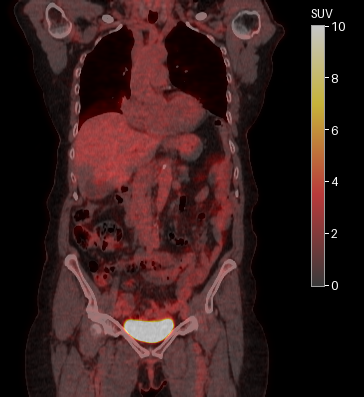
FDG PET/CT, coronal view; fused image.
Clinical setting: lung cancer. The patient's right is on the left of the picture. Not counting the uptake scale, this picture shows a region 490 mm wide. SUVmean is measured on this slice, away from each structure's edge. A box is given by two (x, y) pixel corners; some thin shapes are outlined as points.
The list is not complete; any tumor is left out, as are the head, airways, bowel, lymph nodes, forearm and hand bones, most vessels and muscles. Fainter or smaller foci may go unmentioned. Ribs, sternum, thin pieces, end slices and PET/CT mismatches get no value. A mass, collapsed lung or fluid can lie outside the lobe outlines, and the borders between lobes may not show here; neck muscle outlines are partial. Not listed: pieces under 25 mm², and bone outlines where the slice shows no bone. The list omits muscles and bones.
The plane lies in the middle of the trunk.
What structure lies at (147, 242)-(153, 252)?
Right common iliac artery.
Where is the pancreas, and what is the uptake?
At (130, 179)-(146, 206) and (179, 165)-(189, 182); SUVmean about 1.7.
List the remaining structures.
Right ventricle: (147, 119)-(170, 134); SUVmean about 1.8
Right thyroid lobe: (140, 2)-(147, 18)
Left common iliac artery: (154, 241)-(158, 248)
Myocardium: outline (175, 93) (190, 95) (199, 102) (203, 109) (204, 115) (200, 124) (189, 131) (170, 131) (162, 124) (159, 118) (166, 119) (174, 126) (189, 126) (193, 124) (197, 117) (195, 105) (188, 99) (169, 101); SUVmean about 1.6
Pulmonary artery: (149, 69)-(167, 87); SUVmean about 1.9
Gallbladder: (85, 179)-(112, 199); SUVmean about 1.4
Inferior vena cava: (138, 199)-(151, 241) and (137, 169)-(149, 190); SUVmean about 2.0
Right external iliac or femoral vein: (114, 307)-(120, 317)
Right middle lobe: (79, 88)-(129, 106); SUVmean about 0.8
Urinary bladder: (124, 316)-(173, 342); peak over SUV 10, where the scale ends
Liver: (74, 112)-(159, 198); SUVmean about 2.5
Aorta: (135, 46)-(167, 108) and (157, 162)-(171, 206) and (152, 230)-(157, 238); SUVmean about 2.1
Left thyroid lobe: (158, 4)-(165, 22)
Right external iliac artery: (116, 300)-(120, 306)
Left upper lobe: (166, 23)-(226, 118); SUVmean about 0.5
Stomach: (170, 134)-(201, 161); SUVmean about 2.0
Left ventricle: (159, 100)-(196, 125); SUVmean about 1.8
Right upper lobe: (79, 26)-(132, 90); SUVmean about 0.4
Left external iliac or femoral vein: (180, 307)-(187, 319)
Right atrium: (121, 98)-(156, 129); SUVmean about 1.9
Left external iliac artery: (183, 302)-(187, 306)
Right lower lobe: (79, 105)-(120, 125)